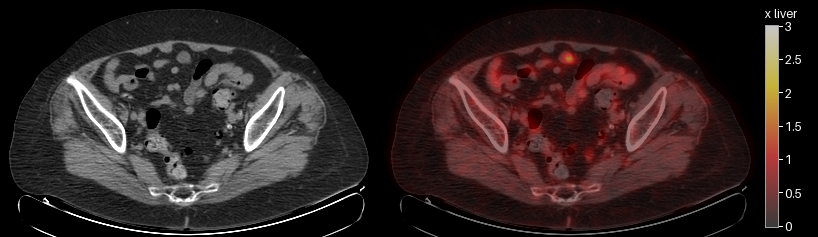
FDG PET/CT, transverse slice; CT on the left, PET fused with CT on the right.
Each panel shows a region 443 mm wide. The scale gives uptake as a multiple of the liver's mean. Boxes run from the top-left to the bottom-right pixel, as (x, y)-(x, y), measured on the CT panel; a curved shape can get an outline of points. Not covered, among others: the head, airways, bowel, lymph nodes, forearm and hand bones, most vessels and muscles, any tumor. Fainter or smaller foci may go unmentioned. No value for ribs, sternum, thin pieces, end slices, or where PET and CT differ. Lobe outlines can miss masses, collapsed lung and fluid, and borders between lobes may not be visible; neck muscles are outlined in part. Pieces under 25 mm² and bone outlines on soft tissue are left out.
Pelvic level.
On this slice:
- Left iliac artery: (236, 111)-(242, 119)
- Right iliac artery: (131, 112)-(136, 119)
- Left iliac vein: (227, 112)-(236, 122)
- Right iliac vein: (138, 113)-(143, 121)
- Left gluteus maximus: (218, 140)-(308, 199); mean uptake 0.3 times the liver's
- Right gluteus maximus: (63, 138)-(150, 201); mean uptake 0.4 times the liver's
- Left gluteus medius: outline (306, 91) (312, 93) (317, 104) (317, 128) (305, 140) (257, 155) (298, 116) (302, 94); mean uptake 0.3 times the liver's
- Right gluteus medius: outline (57, 95) (64, 96) (76, 121) (109, 150) (113, 157) (91, 146) (81, 136) (62, 136) (55, 131) (52, 106); mean uptake 0.4 times the liver's
- Left gluteus minimus: outline (295, 89) (302, 93) (293, 114) (266, 139) (284, 110) (288, 93); mean uptake 0.4 times the liver's
- Right gluteus minimus: outline (67, 87) (73, 90) (84, 111) (101, 131) (104, 140) (78, 117) (66, 95)
- Left iliopsoas: outline (283, 75) (287, 80) (260, 108) (249, 114) (249, 104) (273, 80)
- Right iliopsoas: outline (88, 85) (113, 103) (123, 106) (127, 112) (126, 117) (121, 121) (102, 106) (94, 98); mean uptake 0.4 times the liver's
- Left ilium: (244, 87)-(284, 151); mean uptake 0.4 times the liver's
- Right ilium: outline (69, 76) (73, 76) (120, 123) (125, 136) (122, 152) (111, 145) (105, 134) (88, 116) (77, 91) (66, 80); mean uptake 0.5 times the liver's
- Sacrum: (149, 183)-(218, 202); mean uptake 0.3 times the liver's